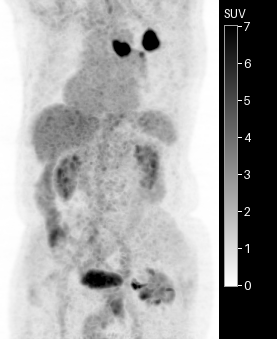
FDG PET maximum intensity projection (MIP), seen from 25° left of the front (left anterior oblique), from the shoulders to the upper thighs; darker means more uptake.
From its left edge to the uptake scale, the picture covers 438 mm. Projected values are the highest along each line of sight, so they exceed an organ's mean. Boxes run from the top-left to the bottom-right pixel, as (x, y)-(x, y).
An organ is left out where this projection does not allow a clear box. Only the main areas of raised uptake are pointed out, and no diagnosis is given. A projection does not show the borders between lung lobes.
| Structure | Location | Uptake |
|---|---|---|
| heart | (60, 64)-(144, 114) | peak SUV 3.9 in this picture |
| liver | (30, 104)-(117, 171) | projected value about SUV 3.1 |
| spleen | (132, 110)-(178, 152) | projected value about SUV 2.4 |
| left kidney | (129, 142)-(162, 191) | peak SUV 5.6 in this picture |
| right kidney | (50, 152)-(85, 201) | peak SUV 5.8 in this picture |
| urinary bladder | (78, 268)-(125, 297) | peak above SUV 7, the top of the scale |
Focal uptake in the left lung field, in or next to the left upper lobe, at (140, 28)-(161, 50): peak above SUV 7, the top of the scale. A focus of increased uptake lies in the chest, left of the midline, at (111, 38)-(132, 59); peak above SUV 7, the top of the scale. There is a focus of increased uptake over the left hip bone (peak above SUV 7, the top of the scale), at (130, 281)-(146, 290). There is a focus of increased uptake in the chest, left of the midline (peak SUV 5.2 in this picture), at (138, 52)-(145, 57). There is a focus of increased uptake over the left femur (peak SUV 4.8 in this picture), at (165, 287)-(173, 291).
Further increased uptake at (48, 227)-(64, 246) and (110, 301)-(121, 315) (brightest of these: peak SUV 5.6 in this picture) lies outside the named organs, though on this projection it may overlap them. There is also increased uptake at (139, 287)-(153, 300) on this projection (peak SUV 6.4 in this picture).